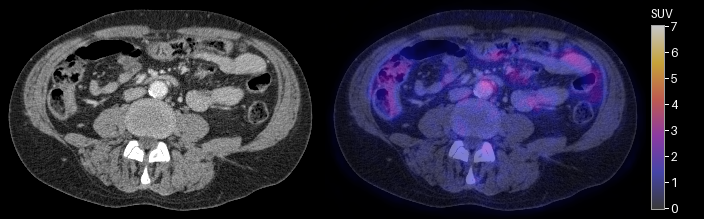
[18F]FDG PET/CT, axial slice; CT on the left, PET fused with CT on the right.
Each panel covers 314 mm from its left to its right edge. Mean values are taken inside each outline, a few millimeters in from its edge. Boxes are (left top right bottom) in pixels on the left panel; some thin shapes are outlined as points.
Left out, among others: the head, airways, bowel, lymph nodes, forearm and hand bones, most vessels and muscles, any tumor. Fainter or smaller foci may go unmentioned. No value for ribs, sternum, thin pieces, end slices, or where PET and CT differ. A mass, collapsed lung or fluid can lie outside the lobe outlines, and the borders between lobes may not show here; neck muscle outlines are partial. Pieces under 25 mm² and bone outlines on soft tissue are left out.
Abdomen.
[{"structure": "aorta", "location": "(148 80 167 96)", "uptake": "mean SUV 2.2"}, {"structure": "IVC", "location": "(125 88 145 99)"}, {"structure": "left paraspinal muscles", "location": "(154 151 211 193)", "uptake": "mean SUV 0.7"}, {"structure": "right paraspinal muscles", "location": "(83 148 138 190)", "uptake": "mean SUV 0.6"}, {"structure": "left psoas muscle", "location": "(177 113 205 139)", "uptake": "mean SUV 0.8"}, {"structure": "right psoas muscle", "location": "(94 106 125 136)", "uptake": "mean SUV 0.8"}, {"structure": "vertebrae (parts of two levels)", "location": "(124 140 137 155) and (158 142 168 160) and (129 148 142 159) and (149 149 164 161) and (142 170 148 182)"}]